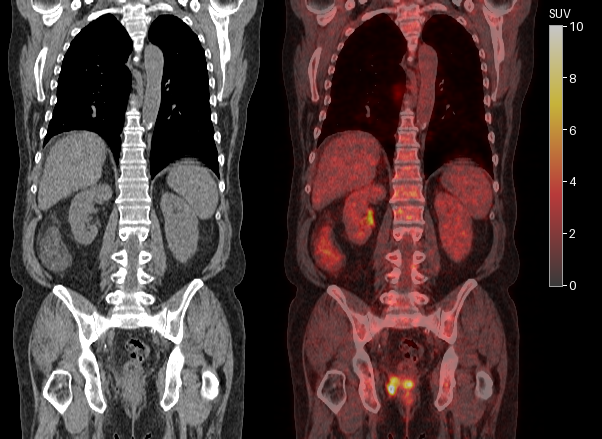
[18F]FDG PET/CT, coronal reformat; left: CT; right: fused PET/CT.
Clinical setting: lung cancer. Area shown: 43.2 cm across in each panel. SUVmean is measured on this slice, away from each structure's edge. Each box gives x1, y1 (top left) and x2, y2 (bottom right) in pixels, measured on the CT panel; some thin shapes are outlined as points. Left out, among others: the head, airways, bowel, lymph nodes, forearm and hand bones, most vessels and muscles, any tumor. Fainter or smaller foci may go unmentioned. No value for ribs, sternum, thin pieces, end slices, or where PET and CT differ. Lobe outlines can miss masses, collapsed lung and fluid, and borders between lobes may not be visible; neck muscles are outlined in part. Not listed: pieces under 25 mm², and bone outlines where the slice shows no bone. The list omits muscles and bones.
The plane lies in the back part of the trunk.
The left kidney is at x1=160 y1=191 x2=197 y2=262, SUVmean about 2.7. The right kidney is at x1=68 y1=184 x2=111 y2=245, SUVmean about 2.7. The liver is at x1=37 y1=131 x2=104 y2=209, SUVmean about 2.3. The left lower lobe is at x1=151 y1=71 x2=218 y2=175, SUVmean about 0.5. Right lower lobe, x1=43 y1=69 x2=130 y2=160, SUVmean about 0.7 outside the focus. Left upper lobe, x1=149 y1=15 x2=207 y2=76, SUVmean about 0.5. Right upper lobe, x1=59 y1=15 x2=131 y2=82, SUVmean about 0.5. Spleen, x1=166 y1=159 x2=217 y2=218, SUVmean about 2.1. The aorta is at x1=142 y1=45 x2=162 y2=128, SUVmean about 1.8.
Increased uptake in or close to the right kidney lies at x1=84 y1=233 x2=87 y2=235, x1=85 y1=221 x2=88 y2=222 and x1=90 y1=210 x2=99 y2=226; highest among them: peak SUV 7.7 in this picture.
Focal uptake in the right lower lobe, at x1=123 y1=92 x2=125 y2=95: peak SUV 3.2 in this picture.
Further areas of uptake in the abdomen or pelvis: x1=112 y1=375 x2=139 y2=397, x1=48 y1=250 x2=57 y2=256 and x1=133 y1=400 x2=136 y2=402; brightest of these: peak over SUV 10, where the scale ends.